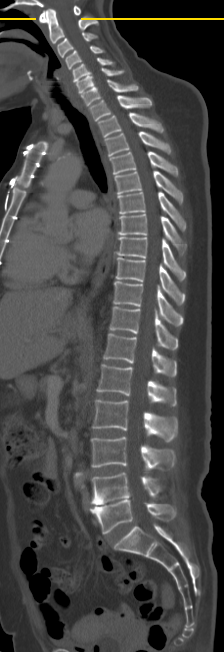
The yellow line on this side view shows where the following axial slice lies.
Level: C1.
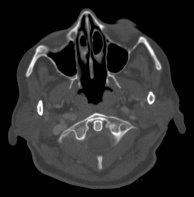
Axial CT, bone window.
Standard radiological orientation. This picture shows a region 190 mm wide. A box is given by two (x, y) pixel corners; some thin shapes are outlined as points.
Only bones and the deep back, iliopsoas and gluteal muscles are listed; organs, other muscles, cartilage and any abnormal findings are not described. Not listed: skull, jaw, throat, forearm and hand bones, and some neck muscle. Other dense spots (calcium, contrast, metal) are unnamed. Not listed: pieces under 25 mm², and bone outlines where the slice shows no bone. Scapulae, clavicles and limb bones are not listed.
Anatomy:
- C1 vertebra: outline (94, 113) (115, 116) (135, 127) (117, 137) (105, 126) (104, 120) (96, 118) (88, 122) (81, 140) (77, 140) (71, 130) (60, 140) (63, 131)
- Part of C2: (92, 119)-(102, 130) and (97, 155)-(102, 169)